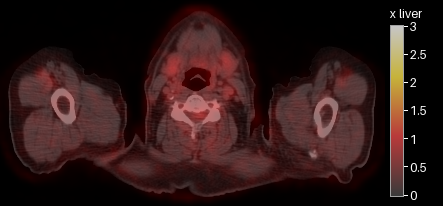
[18F]FDG PET/CT, axial slice; PET fused with CT.
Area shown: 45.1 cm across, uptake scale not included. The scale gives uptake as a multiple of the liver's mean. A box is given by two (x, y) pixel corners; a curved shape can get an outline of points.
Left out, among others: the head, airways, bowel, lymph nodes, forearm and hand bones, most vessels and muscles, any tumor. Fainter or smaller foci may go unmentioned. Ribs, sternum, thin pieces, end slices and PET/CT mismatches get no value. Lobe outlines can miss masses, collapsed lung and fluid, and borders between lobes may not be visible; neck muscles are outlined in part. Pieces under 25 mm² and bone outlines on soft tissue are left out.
Level of the middle cervical spine.
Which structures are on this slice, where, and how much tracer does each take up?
Left humerus, (314, 97)-(337, 136), about 0.3 x liver. The right humerus is at (52, 89)-(74, 123), about 0.4 x liver. Cervical vertebra, (171, 95)-(219, 125), about 0.5 x liver.